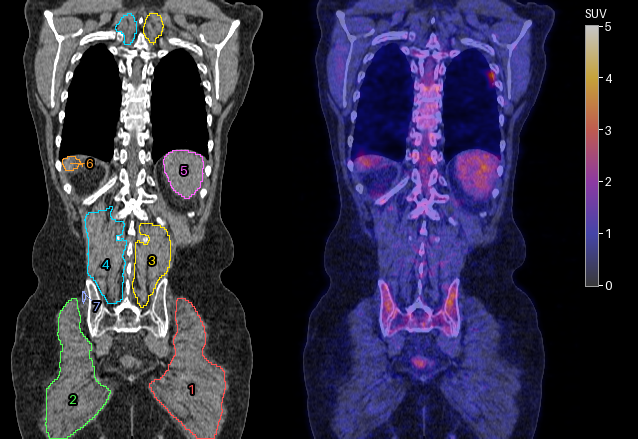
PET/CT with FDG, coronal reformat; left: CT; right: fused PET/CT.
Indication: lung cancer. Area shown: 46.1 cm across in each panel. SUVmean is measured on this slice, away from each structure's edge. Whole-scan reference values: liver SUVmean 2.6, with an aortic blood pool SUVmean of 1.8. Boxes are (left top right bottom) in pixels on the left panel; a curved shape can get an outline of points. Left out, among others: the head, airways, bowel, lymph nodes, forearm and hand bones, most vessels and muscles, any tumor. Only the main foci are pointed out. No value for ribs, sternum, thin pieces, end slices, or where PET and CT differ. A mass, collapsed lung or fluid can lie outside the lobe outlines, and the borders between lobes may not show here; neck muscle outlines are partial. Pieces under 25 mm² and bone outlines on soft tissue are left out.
The plane lies in the back part of the trunk.
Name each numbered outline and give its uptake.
1: left gluteus maximus, SUVmean about 0.7
2: right gluteus maximus, SUVmean about 0.7
3: left deep back muscles, SUVmean about 1.0
4: right deep back muscles, SUVmean about 0.9
5: spleen, SUVmean about 2.1, below the liver
6: liver
7: right gluteus medius
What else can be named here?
Left lower lobe: (151 49 207 160); SUVmean about 0.6, well below the liver
Right lower lobe: (59 43 120 160); SUVmean about 0.6, well below the liver
Left gluteus medius: (168 289 176 301)
Left ilium: (153 278 167 335); SUVmean about 2.2
Right ilium: (86 280 102 335); SUVmean about 2.1
Sacrum: (95 296 160 335); SUVmean about 1.7
Left scapula: outline 233,21 238,21 238,23 217,56 217,97 215,91 217,51 211,44 206,46 205,42 201,42 201,36 204,41 211,39 213,43 220,43 226,37
Right scapula: outline 45,11 49,11 57,34 61,36 63,34 76,34 80,30 79,40 67,35 59,45 53,75 53,104 51,104 51,84 58,43 46,20
Vertebrae (parts of 16 levels): (139 17 141 23) and (117 32 122 40) and (137 34 143 40) and (132 39 148 50) and (119 47 136 61) and (140 51 155 59) and (127 60 131 80) and (142 66 145 82) and (126 84 146 100) and (123 99 146 115) and (123 116 145 132) and (123 133 131 145) and (135 133 144 145) and (121 150 126 162) and (139 150 144 162) and (120 169 127 192) and (137 169 144 183) and outline 121,188 123,188 125,201 129,199 136,201 139,196 139,188 148,195 155,195 155,200 140,203 138,217 132,207 124,217 123,201 114,200 113,198 and (116 210 122 218) and (140 210 147 220) and (156 218 162 224) and (128 221 134 234) and (143 236 147 241) and (127 242 131 254) and (126 263 130 275) and (126 280 128 294); SUVmean about 1.8
Right ribs: (79 32 114 44) and (110 47 117 53) and (71 54 80 63) and (118 62 125 72) and (65 73 71 82) and (122 79 126 91) and (60 92 66 100) and (121 96 125 106) and (59 111 63 123) and (120 111 123 121) and (118 128 122 138) and (55 137 59 145) and (113 150 118 158) and (55 159 59 170) and outline 112,178 115,178 115,181 111,187 107,187 106,190 103,190 100,194 98,194 91,203 82,203 84,199 91,197 103,188 and (63 184 69 192)
Left ribs: outline 173,38 199,47 202,51 202,55 190,48 187,48 186,46 171,44 170,39 and (157 51 165 57) and (147 62 153 76) and (198 64 206 74) and (147 79 150 91) and (203 81 210 91) and (205 96 211 106) and (147 98 148 106) and (207 114 211 127) and (146 114 148 121) and (145 131 148 138) and (208 141 213 151) and (146 152 149 160) and (206 165 210 175) and (146 176 153 185) and (201 189 206 196) and (189 212 193 217)